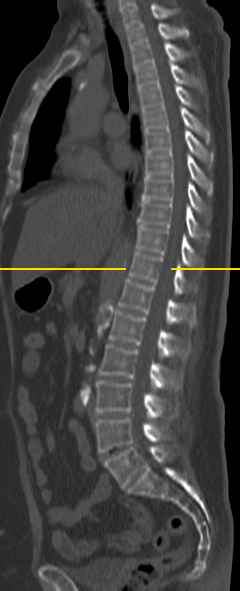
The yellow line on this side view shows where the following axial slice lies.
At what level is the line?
The line runs through the body of T12.
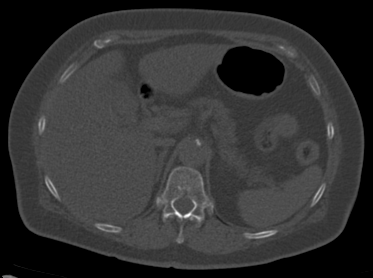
Transverse CT slice, bone window.
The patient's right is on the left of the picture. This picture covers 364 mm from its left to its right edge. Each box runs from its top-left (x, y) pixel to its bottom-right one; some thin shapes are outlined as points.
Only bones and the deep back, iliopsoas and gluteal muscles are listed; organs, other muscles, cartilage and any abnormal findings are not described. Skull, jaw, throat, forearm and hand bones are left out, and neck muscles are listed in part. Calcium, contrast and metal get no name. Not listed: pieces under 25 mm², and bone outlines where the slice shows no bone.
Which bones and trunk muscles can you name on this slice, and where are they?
Part of T11: (177, 231) to (183, 242). T12 vertebra at (163, 166) to (206, 227). Left 8th rib at (309, 76) to (319, 93). Left 9th rib at (327, 122) to (333, 138). Left 10th rib: (310, 183) to (325, 205). Left 11th rib at (244, 230) to (277, 238). The left 12th rib is at (207, 202) to (212, 212). The right 8th rib is at (60, 63) to (75, 81). Right 9th rib at (38, 116) to (45, 132). Right 10th rib: (44, 176) to (59, 199). Right 11th rib: (95, 223) to (120, 232). Right 12th rib: (157, 197) to (162, 206). Left deep back muscles: (186, 223) to (239, 252). Right deep back muscles at (127, 220) to (174, 245).